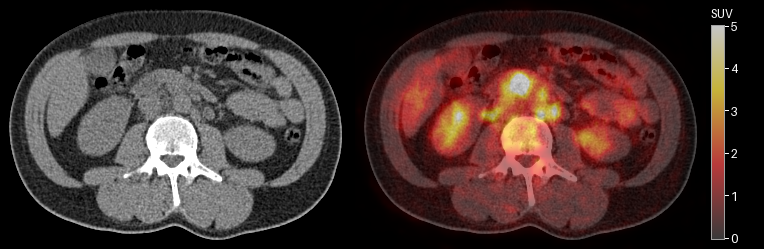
18F-FDG PET/CT, axial slice; left: CT; right: fused PET/CT.
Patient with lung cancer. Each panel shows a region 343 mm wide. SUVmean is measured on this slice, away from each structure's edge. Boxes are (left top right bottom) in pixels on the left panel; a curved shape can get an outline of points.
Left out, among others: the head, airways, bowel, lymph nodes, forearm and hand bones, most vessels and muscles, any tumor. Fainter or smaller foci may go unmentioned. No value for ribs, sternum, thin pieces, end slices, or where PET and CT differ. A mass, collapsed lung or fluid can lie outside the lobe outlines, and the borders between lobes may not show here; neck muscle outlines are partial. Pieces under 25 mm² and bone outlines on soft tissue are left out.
Abdominal level.
[{"structure": "gallbladder", "location": "(87 49 114 72)", "uptake": "mean SUV 1.2"}, {"structure": "left kidney", "location": "(226 126 274 160)", "uptake": "mean SUV 1.9"}, {"structure": "right kidney", "location": "(78 96 130 154)", "uptake": "mean SUV 2.5"}, {"structure": "liver", "location": "(47 59 88 135)", "uptake": "mean SUV 1.6"}, {"structure": "aorta", "location": "(172 92 191 112)"}, {"structure": "IVC", "location": "(138 95 159 112)", "uptake": "mean SUV 2.8"}, {"structure": "left paraspinal muscles", "location": "(181 180 248 225)", "uptake": "mean SUV 0.7"}, {"structure": "right paraspinal muscles", "location": "(100 178 171 220)", "uptake": "mean SUV 0.7"}, {"structure": "left psoas muscle", "location": "(198 126 226 166)", "uptake": "mean SUV 0.8"}, {"structure": "right psoas muscle", "location": "(115 124 143 165)", "uptake": "mean SUV 1.1"}, {"structure": "vertebra", "location": "outline 165,117 177,117 191,123 197,135 195,157 221,178 211,179 199,173 188,182 187,175 179,173 175,177 177,205 173,205 172,183 166,173 159,174 155,167 149,173 139,171 152,156 145,135 156,120", "uptake": "mean SUV 2.5"}]
On PET there is increased uptake at (99 111 107 123) and (133 114 140 118), in or next to the right kidney (brightest of these: peak above the display maximum of SUV 5).
There is also increased uptake at (152 73 175 95), (182 110 190 118) and (196 106 202 116) (brightest of these: peak above the display maximum of SUV 5).